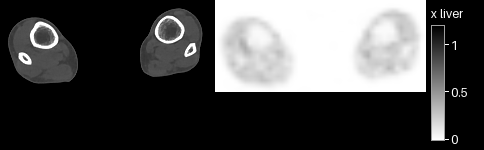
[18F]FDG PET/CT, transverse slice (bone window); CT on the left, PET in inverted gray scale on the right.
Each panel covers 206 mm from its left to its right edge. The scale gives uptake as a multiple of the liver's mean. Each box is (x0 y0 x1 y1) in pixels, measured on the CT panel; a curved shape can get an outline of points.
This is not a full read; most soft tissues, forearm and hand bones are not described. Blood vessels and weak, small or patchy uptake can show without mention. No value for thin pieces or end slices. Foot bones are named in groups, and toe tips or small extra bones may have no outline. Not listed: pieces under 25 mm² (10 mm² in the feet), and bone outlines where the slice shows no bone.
Lower legs.
Left fibula: (184 41 197 56). The right fibula is at (18 51 31 65). Left tibia (155 14 185 44): mean uptake 0.1 times the liver's. Right tibia (29 20 57 48): mean uptake 0.1 times the liver's.